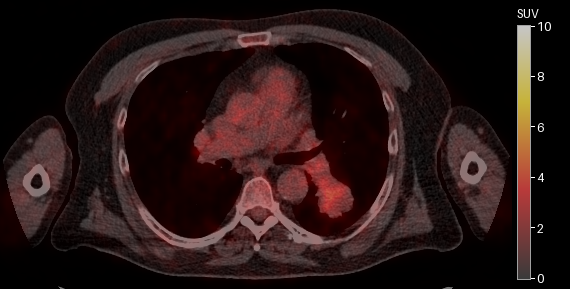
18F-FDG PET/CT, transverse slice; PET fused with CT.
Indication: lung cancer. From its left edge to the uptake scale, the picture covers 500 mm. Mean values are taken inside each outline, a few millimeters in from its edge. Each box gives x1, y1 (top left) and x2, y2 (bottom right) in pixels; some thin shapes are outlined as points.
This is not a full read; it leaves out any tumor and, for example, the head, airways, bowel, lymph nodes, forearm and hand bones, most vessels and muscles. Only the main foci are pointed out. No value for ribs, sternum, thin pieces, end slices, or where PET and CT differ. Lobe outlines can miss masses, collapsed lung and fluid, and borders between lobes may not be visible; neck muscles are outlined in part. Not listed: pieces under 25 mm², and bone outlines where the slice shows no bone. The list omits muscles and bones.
Thoracic level.
[{"structure": "left lower lobe", "location": "outline 308,177 314,183 318,209 333,223 347,216 354,207 355,200 350,190 377,194 365,213 353,223 333,233 318,234 304,228 294,211 308,192", "uptake": "SUVmean 0.8"}, {"structure": "right lower lobe", "location": "x1=137 y1=166 x2=240 y2=237", "uptake": "SUVmean 0.6"}, {"structure": "left upper lobe", "location": "x1=275 y1=44 x2=388 y2=192", "uptake": "SUVmean 0.5"}, {"structure": "right upper lobe", "location": "x1=124 y1=49 x2=250 y2=188", "uptake": "SUVmean 0.5"}, {"structure": "aorta", "location": "x1=226 y1=92 x2=260 y2=123 and x1=277 y1=169 x2=308 y2=200", "uptake": "SUVmean 1.9"}, {"structure": "pulmonary artery", "location": "outline 269,69 285,70 291,78 293,96 280,128 253,151 209,156 206,149 212,141 245,129 261,119 264,108 260,96 261,75 and x1=317 y1=160 x2=327 y2=174", "uptake": "SUVmean 1.8"}]
Focal uptake in the chest, left of the midline, at x1=322 y1=181 x2=341 y2=209: peak SUV 4.1 in this picture.